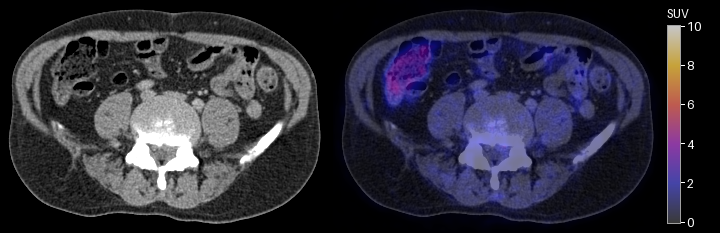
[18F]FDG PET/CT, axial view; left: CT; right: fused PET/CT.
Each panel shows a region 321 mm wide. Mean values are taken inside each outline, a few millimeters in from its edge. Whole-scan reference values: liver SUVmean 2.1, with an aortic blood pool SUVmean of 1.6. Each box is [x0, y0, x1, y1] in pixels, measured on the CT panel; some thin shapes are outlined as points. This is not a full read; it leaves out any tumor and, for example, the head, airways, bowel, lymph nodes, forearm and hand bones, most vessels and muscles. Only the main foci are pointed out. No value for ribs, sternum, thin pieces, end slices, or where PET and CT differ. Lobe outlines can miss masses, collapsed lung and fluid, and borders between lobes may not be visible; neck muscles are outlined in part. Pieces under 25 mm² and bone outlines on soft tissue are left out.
Level of the iliac crests.
Structures:
- Left common iliac artery: [192, 99, 203, 109]
- Right common iliac artery: [137, 79, 153, 90]
- Left common iliac vein: [164, 91, 185, 101]
- Right common iliac vein: [141, 90, 153, 101]
- Left paraspinal muscles: [171, 165, 233, 206]; mean SUV 0.8
- Right paraspinal muscles: [86, 158, 154, 203]; mean SUV 1.0
- Left psoas muscle: [201, 99, 237, 143]; mean SUV 1.3
- Right psoas muscle: [95, 93, 131, 137]; mean SUV 1.1
- Left iliac bone: outline 278,122 282,122 282,126 268,146 251,160 240,163 243,154 247,153
- Vertebrae (parts of two levels): outline 158,121 170,121 173,125 171,132 187,139 197,159 196,166 177,155 179,144 148,141 143,144 147,145 148,152 138,153 131,163 126,161 126,156 140,138 138,128 144,133 153,133 and [134, 154, 154, 167] and outline 175,158 185,159 188,166 184,166 182,169 164,170 165,186 161,189 157,183 160,168 165,167; mean SUV 0.8